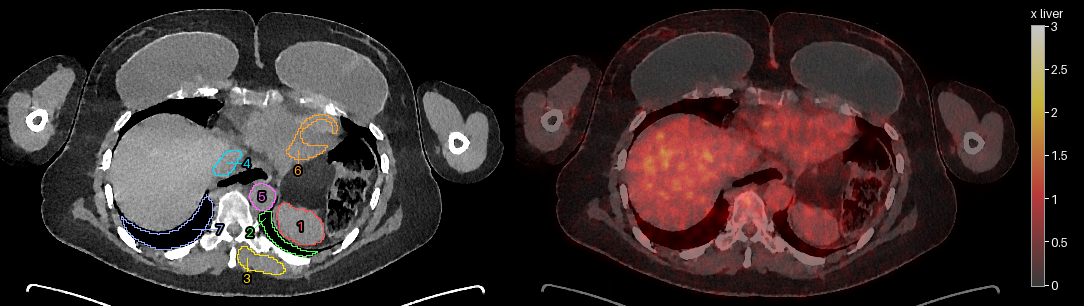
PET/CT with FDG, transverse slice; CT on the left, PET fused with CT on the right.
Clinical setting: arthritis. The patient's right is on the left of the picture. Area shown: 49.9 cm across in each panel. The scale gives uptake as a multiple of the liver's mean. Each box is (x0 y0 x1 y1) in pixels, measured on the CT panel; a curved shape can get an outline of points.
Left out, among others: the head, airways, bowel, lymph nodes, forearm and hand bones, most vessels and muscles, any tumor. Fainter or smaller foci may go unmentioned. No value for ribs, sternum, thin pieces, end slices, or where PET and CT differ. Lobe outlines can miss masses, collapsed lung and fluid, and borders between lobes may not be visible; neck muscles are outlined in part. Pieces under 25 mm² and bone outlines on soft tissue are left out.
Level of the lung bases and upper abdomen.
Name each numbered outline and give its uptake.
1: spleen, mean uptake 0.7 times the liver's
2: left lower lobe
3: left deep back muscles, mean uptake 0.3 times the liver's
4: inferior vena cava, mean uptake 0.8 times the liver's
5: aorta, mean uptake 0.9 times the liver's
6: myocardium
7: right lower lobe, mean uptake 0.4 times the liver's
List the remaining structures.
Liver: (112 113 229 230); here 1.0 times the whole liver's mean
Right middle lobe: outline 187,98 214,99 220,106 206,117 203,124 183,113 159,110 135,121 121,133 123,125 136,111 170,99; mean uptake 0.1 times the liver's
Left upper lobe: (344 117 375 144)
Left ventricle: (311 120 331 139)
Right ventricle: (240 109 305 153); mean uptake 0.8 times the liver's
Right deep back muscles: (183 245 228 270); mean uptake 0.3 times the liver's
Left humerus: (448 131 469 153); mean uptake 0.1 times the liver's
Right humerus: (26 108 48 132); mean uptake 0.1 times the liver's
Sternum: (241 90 268 104)
Vertebrae (parts of two levels): (202 193 264 252) and (227 250 235 267); mean uptake 0.8 times the liver's
Right ribs: (169 91 183 97) and (115 111 130 128) and (103 149 111 168) and (104 185 113 207) and outline 213,221 216,227 204,240 202,246 196,246 179,258 171,259 163,255 194,243 210,228 and (118 226 140 251)
Left ribs: (326 105 345 114) and (369 123 382 139) and (381 154 388 171) and (371 188 379 208) and outline 254,222 275,247 310,261 307,264 292,264 271,251 265,251 262,241 252,229 and (334 228 357 253)